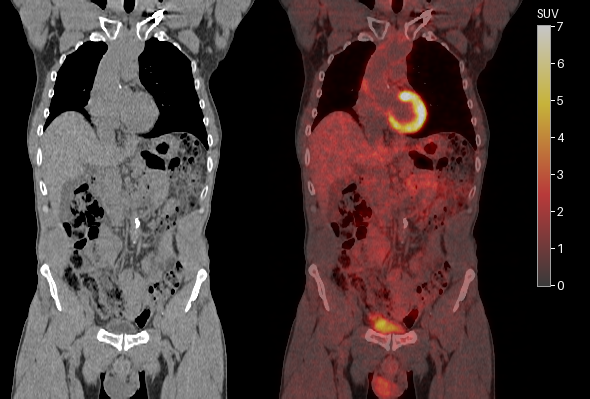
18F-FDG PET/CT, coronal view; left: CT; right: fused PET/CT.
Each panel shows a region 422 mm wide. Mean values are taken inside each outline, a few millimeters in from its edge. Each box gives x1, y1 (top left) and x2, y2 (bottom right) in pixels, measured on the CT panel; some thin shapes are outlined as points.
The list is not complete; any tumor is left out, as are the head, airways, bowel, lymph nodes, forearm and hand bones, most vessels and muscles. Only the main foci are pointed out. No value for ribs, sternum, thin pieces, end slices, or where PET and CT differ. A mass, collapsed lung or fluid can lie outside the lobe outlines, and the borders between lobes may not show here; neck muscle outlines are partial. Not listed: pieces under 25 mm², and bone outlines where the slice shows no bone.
The plane lies in the middle of the trunk.
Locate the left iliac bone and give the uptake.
At x1=190 y1=270 x2=205 y2=299 and x1=185 y1=302 x2=189 y2=310; mean SUV 1.1.
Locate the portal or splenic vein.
At x1=105 y1=170 x2=112 y2=171.
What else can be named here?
Middle lobe of the right lung: x1=49 y1=73 x2=94 y2=111; mean SUV 0.3
Right external iliac or femoral vein: x1=85 y1=309 x2=93 y2=327
Pulmonary artery: x1=120 y1=62 x2=137 y2=80; mean SUV 1.1
Upper lobe of the right lung: x1=59 y1=41 x2=106 y2=76; mean SUV 0.3
Gallbladder: x1=59 y1=176 x2=85 y2=213; mean SUV 1.2
Right iliopsoas muscle: x1=53 y1=281 x2=83 y2=347; mean SUV 0.9
Left gluteus minimus: x1=199 y1=285 x2=203 y2=291
Bladder: x1=106 y1=322 x2=134 y2=332; SUV up to 5.1 here
Left external iliac or femoral vein: x1=152 y1=313 x2=160 y2=331
Left ventricle: x1=120 y1=94 x2=153 y2=126; mean SUV 2.5
Upper lobe of the left lung: x1=138 y1=39 x2=201 y2=126; mean SUV 0.3
Left ribs: x1=155 y1=32 x2=167 y2=40 and x1=174 y1=43 x2=179 y2=50 and x1=191 y1=62 x2=195 y2=70 and x1=194 y1=81 x2=198 y2=89 and x1=199 y1=101 x2=203 y2=108 and x1=204 y1=118 x2=207 y2=125 and x1=207 y1=135 x2=211 y2=145 and x1=207 y1=157 x2=211 y2=171 and x1=201 y1=185 x2=206 y2=196
IVC: x1=96 y1=127 x2=114 y2=147; mean SUV 1.1
Aorta: x1=96 y1=43 x2=142 y2=102 and x1=130 y1=210 x2=137 y2=239; mean SUV 1.1
Right ribs: x1=90 y1=34 x2=98 y2=40 and x1=76 y1=43 x2=81 y2=48 and x1=60 y1=54 x2=64 y2=63 and x1=51 y1=71 x2=55 y2=80 and x1=49 y1=90 x2=53 y2=96 and x1=44 y1=109 x2=48 y2=117 and x1=37 y1=126 x2=42 y2=136 and x1=37 y1=150 x2=40 y2=166 and x1=40 y1=182 x2=45 y2=194
Right pubis: x1=98 y1=330 x2=121 y2=349; mean SUV 1.4
Right atrium: x1=86 y1=84 x2=118 y2=128; mean SUV 1.2
Lower lobe of the left lung: outline 188,116 191,118 201,116 201,123 206,137 206,149 200,139 184,130 173,130 153,138 144,138 144,135 148,135 154,127 162,126 175,118 187,118; mean SUV 0.4
Right external iliac artery: x1=82 y1=296 x2=88 y2=310
Left clavicle: x1=137 y1=9 x2=162 y2=38; mean SUV 0.9
Lower lobe of the right lung: outline 69,107 83,107 83,110 88,117 84,117 83,113 76,110 65,110 53,117 50,120 50,123 44,128 49,117 49,112 61,111 62,109 68,109
Stomach with its contents: x1=146 y1=135 x2=179 y2=158; mean SUV 1.6
Right iliac bone: outline 43,264 47,264 48,266 48,271 54,283 59,308 51,295 46,277 40,271; mean SUV 1.1
Right clavicle: x1=99 y1=17 x2=120 y2=38; mean SUV 0.6
Left iliopsoas muscle: x1=163 y1=279 x2=194 y2=349; mean SUV 0.8
Left external iliac artery: x1=157 y1=305 x2=163 y2=314
Liver: x1=42 y1=112 x2=140 y2=213; mean SUV 1.8
Pancreas: x1=94 y1=172 x2=120 y2=199 and x1=132 y1=159 x2=142 y2=175; mean SUV 1.5
Heart muscle: outline 134,92 147,92 154,97 158,105 158,121 146,132 127,132 121,121 120,112 125,123 131,127 147,126 154,117 154,109 150,101 144,96 132,95; mean SUV 5.6
Left pubis: x1=124 y1=332 x2=147 y2=349; mean SUV 1.7
Right gluteus minimus: x1=43 y1=283 x2=48 y2=302
Increased uptake in or close to the bladder lies at x1=108 y1=320 x2=126 y2=331; SUV up to 5.1 here.